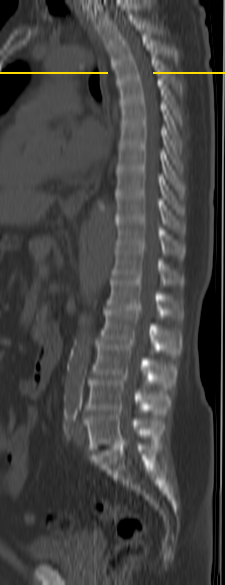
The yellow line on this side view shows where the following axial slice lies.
The slice is at T4.
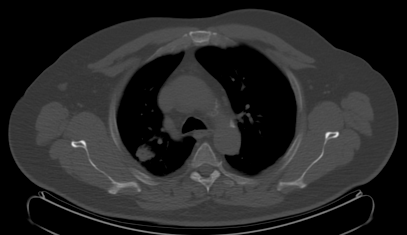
Axial CT, bone window.
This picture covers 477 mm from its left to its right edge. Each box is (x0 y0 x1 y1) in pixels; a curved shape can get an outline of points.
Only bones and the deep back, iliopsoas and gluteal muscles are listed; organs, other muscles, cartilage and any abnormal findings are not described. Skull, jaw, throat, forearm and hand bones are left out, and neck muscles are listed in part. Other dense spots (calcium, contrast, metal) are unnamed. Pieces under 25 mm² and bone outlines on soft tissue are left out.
The T4 vertebra is at (192 143 217 167) and (190 173 219 189). Part of T5 at (225 180 232 184) and (211 171 218 175) and (192 172 199 175). The left rib 3 is at (288 73 301 107). Left rib 4 at (280 135 300 169). Left rib 5 at (235 177 249 183) and (218 162 232 176). Right rib 3: (110 110 119 148). Right rib 4: (136 171 157 184). Sternum at (188 30 215 44). The left scapula is at outline 327,131 337,131 338,135 326,142 320,158 305,173 306,185 301,187 288,184 278,188 280,180 296,179 319,156. Right scapula: outline 79,140 86,143 90,159 100,170 115,180 135,180 140,189 124,186 110,193 109,179 92,165 82,147 72,146 72,141. Left paraspinal muscles: (212 180 239 198). The right paraspinal muscles are at (173 181 203 199).